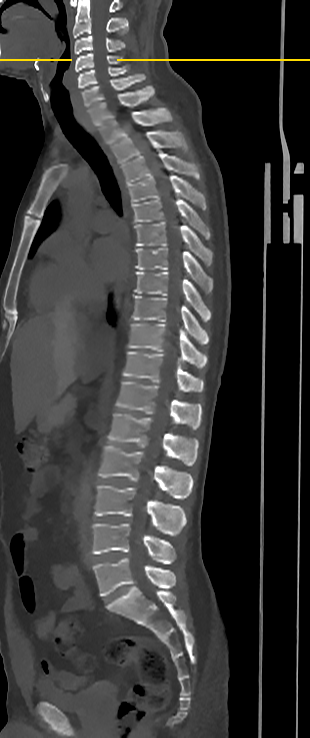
The yellow line on this side view shows where the following axial slice lies.
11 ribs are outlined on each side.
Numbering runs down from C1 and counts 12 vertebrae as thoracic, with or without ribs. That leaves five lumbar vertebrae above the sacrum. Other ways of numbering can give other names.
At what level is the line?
Level: C4.
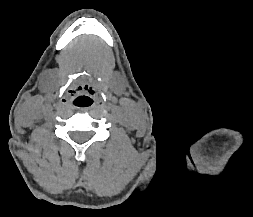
CT, axial slice, soft-tissue window.
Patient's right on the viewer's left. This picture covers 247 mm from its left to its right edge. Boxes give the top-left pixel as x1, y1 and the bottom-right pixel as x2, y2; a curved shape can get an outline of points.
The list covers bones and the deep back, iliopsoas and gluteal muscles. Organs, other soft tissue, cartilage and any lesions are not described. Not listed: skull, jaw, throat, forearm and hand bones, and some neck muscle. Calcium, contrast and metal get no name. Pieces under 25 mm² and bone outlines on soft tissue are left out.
Structures:
C4 vertebra: x1=52 y1=113 x2=110 y2=160